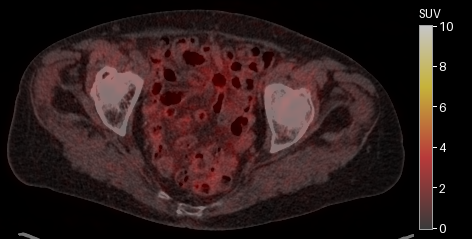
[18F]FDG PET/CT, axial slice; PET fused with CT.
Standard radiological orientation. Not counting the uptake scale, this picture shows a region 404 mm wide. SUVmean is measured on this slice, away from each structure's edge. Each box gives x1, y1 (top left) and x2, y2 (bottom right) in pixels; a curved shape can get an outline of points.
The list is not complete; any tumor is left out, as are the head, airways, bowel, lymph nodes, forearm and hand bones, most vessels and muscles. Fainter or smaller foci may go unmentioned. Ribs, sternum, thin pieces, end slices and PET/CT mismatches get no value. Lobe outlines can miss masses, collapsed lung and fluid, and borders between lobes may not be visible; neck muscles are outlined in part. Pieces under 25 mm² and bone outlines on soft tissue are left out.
Pelvic level.
| Structure | Location | Uptake |
|---|---|---|
| left external iliac or femoral artery | x1=279 y1=61 x2=292 y2=74 | - |
| right external iliac or femoral artery | x1=129 y1=51 x2=141 y2=60 | - |
| left external iliac or femoral vein | x1=265 y1=67 x2=281 y2=82 | - |
| right external iliac or femoral vein | x1=139 y1=57 x2=148 y2=74 | - |
| left gluteus maximus | x1=229 y1=143 x2=353 y2=208 | SUVmean about 0.7 |
| right gluteus maximus | outline 52,124 70,124 101,138 136,169 161,200 161,205 151,205 74,165 52,133 | SUVmean about 0.7 |
| left gluteus medius | x1=323 y1=98 x2=369 y2=142 | SUVmean about 0.7 |
| right gluteus medius | x1=34 y1=64 x2=75 y2=123 | SUVmean about 0.8 |
| left gluteus minimus | outline 336,89 339,91 338,103 324,125 318,131 311,131 323,106 | - |
| right gluteus minimus | outline 69,61 75,61 79,83 93,103 98,119 92,119 63,85 65,66 | SUVmean about 0.6 |
| left iliopsoas | x1=283 y1=63 x2=325 y2=86 | SUVmean about 1.2 |
| right iliopsoas | x1=89 y1=41 x2=136 y2=70 | SUVmean about 1.2 |
| left ilium and acetabulum | x1=263 y1=83 x2=313 y2=153 | SUVmean about 0.8 |
| right ilium and acetabulum | x1=91 y1=66 x2=142 y2=136 | SUVmean about 0.8 |
| coccyx or lowest sacrum | x1=177 y1=203 x2=205 y2=216 and x1=159 y1=192 x2=168 y2=199 | - |